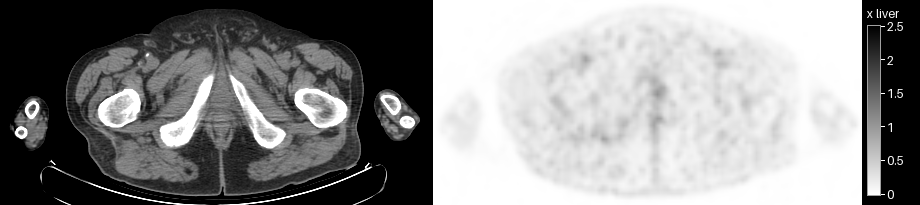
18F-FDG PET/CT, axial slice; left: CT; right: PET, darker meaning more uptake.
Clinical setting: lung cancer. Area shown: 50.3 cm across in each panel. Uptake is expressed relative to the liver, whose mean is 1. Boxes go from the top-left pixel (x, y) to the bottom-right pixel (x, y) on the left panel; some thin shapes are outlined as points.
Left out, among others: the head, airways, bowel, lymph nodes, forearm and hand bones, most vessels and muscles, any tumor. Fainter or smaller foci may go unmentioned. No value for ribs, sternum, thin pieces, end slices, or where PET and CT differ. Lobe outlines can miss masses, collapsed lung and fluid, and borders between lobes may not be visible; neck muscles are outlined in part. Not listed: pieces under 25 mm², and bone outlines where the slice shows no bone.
The slice passes through the pelvis.
On this slice:
Left gluteus maximus: (249, 136) to (342, 179); mean uptake 0.2 times the liver's
Right gluteus maximus: (113, 139) to (195, 180); mean uptake 0.3 times the liver's
Left iliopsoas: (295, 69) to (314, 85); mean uptake 0.2 times the liver's
Right iliopsoas: (123, 72) to (140, 88); mean uptake 0.3 times the liver's
Left inferior pubic (ischiopubic) ramus and ischium: outline (230, 73) (241, 83) (262, 116) (284, 132) (278, 144) (269, 148) (257, 142) (234, 91); mean uptake 0.2 times the liver's
Right inferior pubic (ischiopubic) ramus and ischium: outline (211, 75) (208, 94) (198, 111) (190, 137) (181, 145) (167, 146) (161, 138) (161, 127) (180, 120) (188, 112) (201, 84); mean uptake 0.5 times the liver's
Left femur: (294, 88) to (347, 127); mean uptake 0.3 times the liver's
Right femur: (97, 89) to (140, 127); mean uptake 0.4 times the liver's